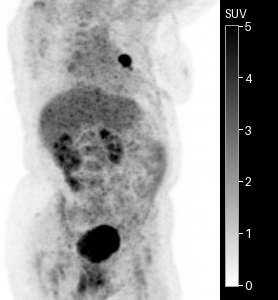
FDG PET maximum intensity projection (MIP), right anterior oblique view, rotated 45°, from the shoulders to the upper thighs; darker means more uptake.
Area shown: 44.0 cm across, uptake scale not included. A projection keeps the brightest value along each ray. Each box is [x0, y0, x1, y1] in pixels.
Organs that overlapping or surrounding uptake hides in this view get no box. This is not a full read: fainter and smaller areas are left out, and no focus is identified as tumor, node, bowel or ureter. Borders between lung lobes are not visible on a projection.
[{"structure": "liver", "location": "[37, 84, 145, 165]", "uptake": "projected value about SUV 3.0"}, {"structure": "left kidney", "location": "[92, 122, 128, 168]", "uptake": "peak over SUV 5, where the scale ends"}, {"structure": "right kidney", "location": "[48, 130, 90, 177]", "uptake": "peak over SUV 5, where the scale ends"}, {"structure": "urinary bladder", "location": "[75, 224, 121, 269]", "uptake": "peak over SUV 5, where the scale ends"}]
Focal uptake in the left lung field, in or next to the left upper lobe, at [117, 53, 132, 69]: peak over SUV 5, where the scale ends. Focal uptake in the region below the hip bones, near the midline, at [88, 274, 103, 285]: peak over SUV 5, where the scale ends. There is a focus of increased uptake in the region below the hip bones, near the midline (peak SUV 4.6 in this picture), at [78, 278, 86, 291].
Further increased uptake at [68, 178, 78, 186] (peak SUV 4.9 in this picture) lies outside the named organs, though on this projection it may overlap them.